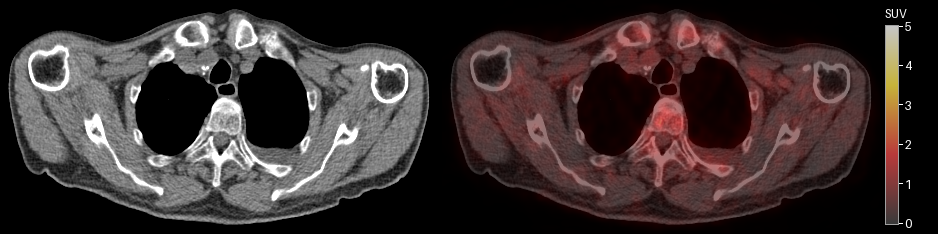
PET/CT with FDG, transverse slice; CT on the left, PET fused with CT on the right.
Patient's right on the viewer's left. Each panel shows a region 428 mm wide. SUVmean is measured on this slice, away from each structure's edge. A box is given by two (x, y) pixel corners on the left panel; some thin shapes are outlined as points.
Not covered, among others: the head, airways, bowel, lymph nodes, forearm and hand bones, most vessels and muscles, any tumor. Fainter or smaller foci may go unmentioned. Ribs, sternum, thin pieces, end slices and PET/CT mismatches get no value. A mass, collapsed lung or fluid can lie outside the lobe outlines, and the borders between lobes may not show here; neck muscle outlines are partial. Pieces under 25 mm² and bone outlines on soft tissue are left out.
The slice passes through the chest.
Upper lobe of the left lung (239, 58)-(308, 159): mean SUV 0.3. Upper lobe of the right lung, (136, 63)-(215, 154), mean SUV 0.2. Left paraspinal muscles, (223, 161)-(248, 183), mean SUV 0.6. Right paraspinal muscles (183, 160)-(212, 185): mean SUV 0.4. Left clavicle (233, 20)-(259, 47): mean SUV 1.1. The right clavicle is at (173, 22)-(207, 45), mean SUV 1.0. The left humerus is at (361, 60)-(407, 103), mean SUV 0.3. Right humerus, (28, 44)-(69, 91), mean SUV 0.2. The left scapula is at outline (343, 122) (349, 129) (356, 127) (354, 139) (349, 144) (337, 146) (316, 176) (295, 191) (281, 193) (273, 199) (274, 190) (295, 185) (321, 166), mean SUV 0.5. The right scapula is at outline (94, 113) (98, 115) (106, 140) (119, 163) (141, 179) (149, 183) (154, 181) (155, 186) (161, 187) (161, 193) (154, 189) (149, 191) (147, 187) (140, 193) (127, 184) (127, 177) (122, 175) (111, 152) (94, 143) (88, 135) (84, 120), mean SUV 0.5. Vertebrae (parts of three levels) (216, 98)-(226, 102) and (207, 103)-(240, 134) and outline (210, 137) (219, 157) (234, 141) (251, 167) (246, 170) (234, 159) (215, 165) (209, 157) (190, 162) (187, 157) and (213, 163)-(220, 185): mean SUV 1.3. Right ribs at (151, 48)-(173, 65) and (130, 86)-(140, 102) and outline (202, 128) (206, 130) (207, 135) (189, 153) (159, 166) (150, 162) (149, 159) (153, 156) (169, 157) (186, 149) (198, 137) and (134, 130)-(142, 142). Left ribs: (268, 36)-(293, 66) and (307, 92)-(315, 110) and outline (241, 133) (249, 150) (258, 160) (269, 164) (286, 165) (289, 168) (288, 171) (276, 175) (253, 162) (242, 148) (239, 139) and (301, 137)-(309, 150).